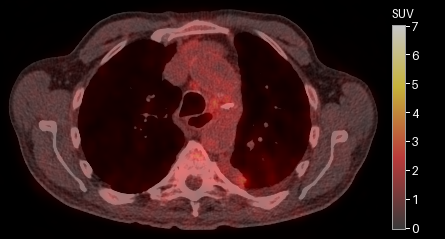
[18F]FDG PET/CT, transverse slice; fused image.
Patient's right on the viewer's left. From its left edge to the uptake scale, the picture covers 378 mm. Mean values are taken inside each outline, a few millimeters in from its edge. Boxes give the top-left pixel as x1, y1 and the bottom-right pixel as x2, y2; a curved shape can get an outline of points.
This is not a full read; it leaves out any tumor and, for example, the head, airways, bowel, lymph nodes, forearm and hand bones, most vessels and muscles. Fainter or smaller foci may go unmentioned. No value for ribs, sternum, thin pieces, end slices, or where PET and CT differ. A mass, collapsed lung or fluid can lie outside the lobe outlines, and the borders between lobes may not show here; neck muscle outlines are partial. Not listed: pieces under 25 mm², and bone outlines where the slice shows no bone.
Chest.
[{"structure": "right lower lobe", "location": "outline 163,173 165,175 159,181 137,192 121,192 112,187 124,183 145,182"}, {"structure": "left upper lobe", "location": "x1=230 y1=34 x2=310 y2=190", "uptake": "SUVmean about 0.6"}, {"structure": "right upper lobe", "location": "x1=78 y1=40 x2=182 y2=186", "uptake": "SUVmean about 0.5"}, {"structure": "aorta", "location": "x1=190 y1=54 x2=239 y2=99 and x1=203 y1=110 x2=239 y2=152", "uptake": "SUVmean about 1.6"}, {"structure": "left deep back muscles", "location": "x1=201 y1=199 x2=229 y2=216", "uptake": "SUVmean about 0.7"}, {"structure": "right deep back muscles", "location": "x1=155 y1=199 x2=188 y2=215", "uptake": "SUVmean about 0.9"}, {"structure": "left scapula", "location": "outline 337,130 345,131 346,139 334,145 329,166 300,198 304,187 311,183 327,164 331,152 331,135"}, {"structure": "right scapula", "location": "outline 43,120 55,122 57,151 72,173 83,183 85,190 80,187 77,180 57,157 52,134 39,126"}, {"structure": "sternum", "location": "x1=165 y1=20 x2=227 y2=40"}, {"structure": "vertebrae (parts of two levels)", "location": "x1=178 y1=140 x2=211 y2=167 and x1=157 y1=168 x2=226 y2=201 and x1=191 y1=202 x2=197 y2=214", "uptake": "SUVmean about 1.9"}, {"structure": "right ribs", "location": "x1=101 y1=42 x2=125 y2=64 and x1=73 y1=90 x2=83 y2=109 and x1=72 y1=128 x2=80 y2=147 and x1=80 y1=160 x2=91 y2=178 and x1=147 y1=167 x2=174 y2=197 and x1=101 y1=190 x2=134 y2=204"}, {"structure": "left ribs", "location": "x1=258 y1=33 x2=286 y2=58 and x1=306 y1=85 x2=316 y2=109 and x1=309 y1=126 x2=317 y2=147 and x1=297 y1=162 x2=308 y2=176 and outline 220,174 252,197 286,193 274,206 264,209 229,194 217,183"}]
Focal uptake in the chest, left of the midline, next to the aorta, at x1=211 y1=99 x2=218 y2=108: peak SUV 3.0 in this picture. There is a focus of increased uptake in the chest, left of the midline, next to a left rib (peak SUV 2.9 in this picture), at x1=238 y1=178 x2=246 y2=185.